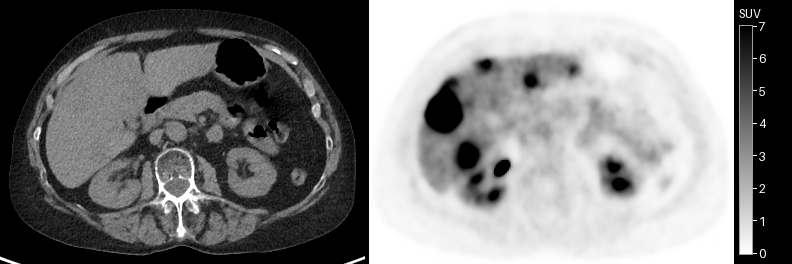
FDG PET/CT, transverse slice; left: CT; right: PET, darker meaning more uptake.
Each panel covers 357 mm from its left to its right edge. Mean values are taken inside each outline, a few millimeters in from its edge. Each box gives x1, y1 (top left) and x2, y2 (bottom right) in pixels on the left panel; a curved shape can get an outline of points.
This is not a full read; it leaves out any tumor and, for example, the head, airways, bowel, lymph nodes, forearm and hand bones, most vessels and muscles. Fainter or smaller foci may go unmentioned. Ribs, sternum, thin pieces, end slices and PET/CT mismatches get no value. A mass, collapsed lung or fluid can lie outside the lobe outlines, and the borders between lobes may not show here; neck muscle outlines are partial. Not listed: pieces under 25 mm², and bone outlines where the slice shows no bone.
Abdomen.
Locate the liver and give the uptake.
Outline 213,42 218,44 213,53 212,67 199,62 195,67 199,76 177,84 168,95 149,96 141,113 124,122 124,129 135,134 130,146 113,158 113,146 103,137 93,137 83,153 84,165 93,173 75,187 60,183 46,156 46,128 52,110 55,107 55,127 65,135 83,135 96,116 89,76 78,76 63,96 59,96 80,70 116,53 138,54 142,70 143,60 151,51; SUVmean about 3.0.
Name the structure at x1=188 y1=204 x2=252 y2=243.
Left deep back muscles, SUVmean about 0.7.
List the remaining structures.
Gallbladder: x1=128 y1=120 x2=135 y2=126
Inferior vena cava: x1=149 y1=130 x2=162 y2=144
Aorta: x1=165 y1=122 x2=185 y2=141; SUVmean about 2.8
Left psoas: x1=199 y1=159 x2=218 y2=191; SUVmean about 0.8
Pancreas: x1=163 y1=91 x2=222 y2=119; SUVmean about 1.9
Right deep back muscles: x1=106 y1=211 x2=174 y2=244; SUVmean about 0.8
Left kidney: x1=226 y1=148 x2=276 y2=196; SUVmean about 4.1
Left ribs: x1=326 y1=137 x2=332 y2=149 and x1=313 y1=176 x2=324 y2=191
Right rib: x1=34 y1=128 x2=39 y2=139
Vertebrae (parts of two levels): outline 174,148 190,156 193,183 208,197 196,201 186,198 182,202 183,230 179,233 175,203 170,199 162,207 151,203 159,192 156,159 and x1=187 y1=200 x2=196 y2=213 and x1=165 y1=204 x2=171 y2=212; SUVmean about 1.5
Stomach: x1=213 y1=39 x2=267 y2=87; SUVmean about 0.4; within 1 cm of its outline or inside it: peak SUV 6.0 in this picture
Right kidney: x1=88 y1=159 x2=141 y2=207; SUVmean about 4.9
Right psoas: x1=142 y1=165 x2=152 y2=196
On PET there is increased uptake at x1=236 y1=159 x2=262 y2=192, in or next to the left kidney (peak over SUV 7, where the scale ends). Increased uptake in or close to the right kidney lies at x1=85 y1=139 x2=132 y2=202 and x1=125 y1=159 x2=141 y2=177; highest among them: peak over SUV 7, where the scale ends.
There is increased uptake at x1=55 y1=78 x2=102 y2=134, x1=154 y1=69 x2=169 y2=88 and x1=108 y1=59 x2=124 y2=72 (brightest of these: peak over SUV 7, where the scale ends).